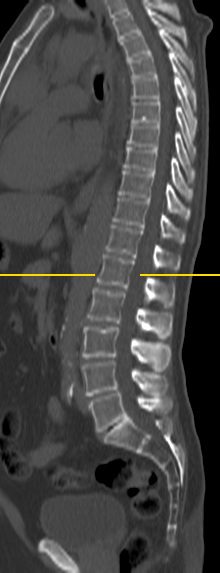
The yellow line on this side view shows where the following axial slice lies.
The slice is at L1.
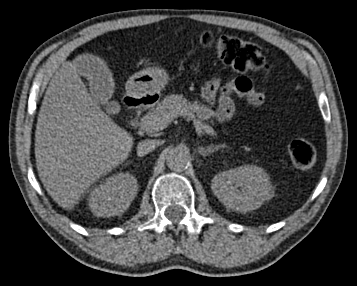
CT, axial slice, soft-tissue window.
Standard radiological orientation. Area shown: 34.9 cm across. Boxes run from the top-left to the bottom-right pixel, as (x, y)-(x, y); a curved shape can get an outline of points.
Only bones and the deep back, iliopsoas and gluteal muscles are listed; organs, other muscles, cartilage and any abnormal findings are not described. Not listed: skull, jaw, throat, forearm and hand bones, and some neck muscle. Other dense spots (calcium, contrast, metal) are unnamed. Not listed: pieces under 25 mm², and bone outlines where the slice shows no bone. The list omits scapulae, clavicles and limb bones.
| Structure | Location |
|---|---|
| L1 vertebra | (138, 173)-(211, 234) |
| left 9th rib | (320, 96)-(330, 121) |
| left 10th rib | (312, 178)-(325, 198) |
| left 11th rib | (266, 223)-(283, 232) |
| left 12th rib | (229, 224)-(243, 231) |
| right 9th rib | (29, 90)-(34, 114) |
| right 10th rib | (29, 170)-(40, 194) |
| right 11th rib | (72, 226)-(86, 235) |
| right 12th rib | (108, 228)-(123, 234) |
| left deep back muscles | (184, 227)-(262, 264) |
| right deep back muscles | (92, 236)-(171, 264) |
| left psoas | (201, 198)-(204, 205) |
| right psoas | (142, 194)-(146, 214) |